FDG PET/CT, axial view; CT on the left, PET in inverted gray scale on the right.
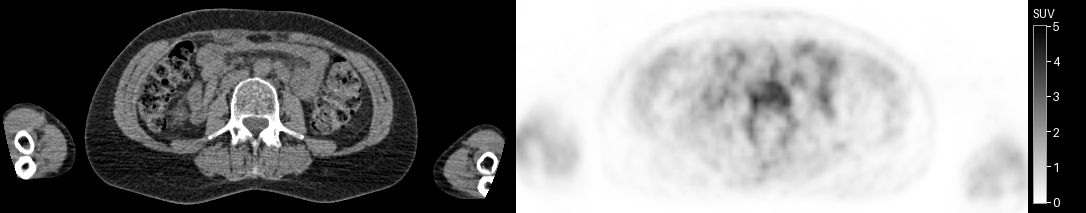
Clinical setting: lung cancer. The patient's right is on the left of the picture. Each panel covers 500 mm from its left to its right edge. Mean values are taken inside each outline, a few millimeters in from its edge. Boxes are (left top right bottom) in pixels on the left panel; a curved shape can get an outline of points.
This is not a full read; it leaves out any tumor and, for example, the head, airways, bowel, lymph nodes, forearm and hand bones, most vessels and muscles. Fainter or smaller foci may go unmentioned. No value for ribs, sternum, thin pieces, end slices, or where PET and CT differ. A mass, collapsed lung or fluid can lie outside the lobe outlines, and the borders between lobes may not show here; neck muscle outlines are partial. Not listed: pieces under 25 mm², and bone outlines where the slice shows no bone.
The slice passes through the abdomen.
Aorta (252 58 271 76): mean SUV 2.1. IVC at (223 69 248 85). The left paraspinal muscles are at (261 141 308 177), mean SUV 0.8. Right paraspinal muscles (197 141 250 179): mean SUV 0.8. Left psoas muscle, (283 92 303 129), mean SUV 1.1. The right psoas muscle is at (208 93 225 129), mean SUV 1.1. The vertebrae (parts of two levels) are at outline 249,78 258,78 273,87 279,121 301,137 280,130 277,136 279,145 274,145 267,133 260,135 269,126 269,120 263,116 243,117 240,122 252,135 244,132 235,143 229,130 210,136 229,122 234,90 241,81 and (262 134 269 143), mean SUV 2.9.